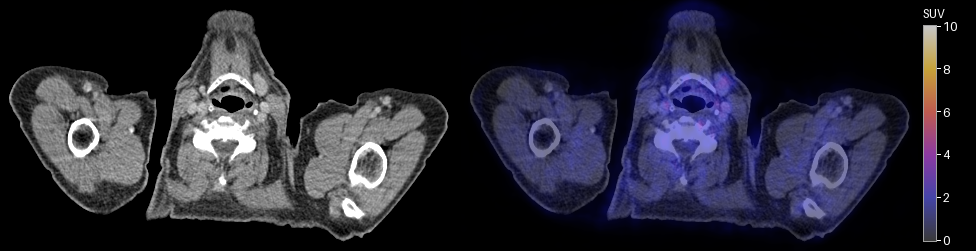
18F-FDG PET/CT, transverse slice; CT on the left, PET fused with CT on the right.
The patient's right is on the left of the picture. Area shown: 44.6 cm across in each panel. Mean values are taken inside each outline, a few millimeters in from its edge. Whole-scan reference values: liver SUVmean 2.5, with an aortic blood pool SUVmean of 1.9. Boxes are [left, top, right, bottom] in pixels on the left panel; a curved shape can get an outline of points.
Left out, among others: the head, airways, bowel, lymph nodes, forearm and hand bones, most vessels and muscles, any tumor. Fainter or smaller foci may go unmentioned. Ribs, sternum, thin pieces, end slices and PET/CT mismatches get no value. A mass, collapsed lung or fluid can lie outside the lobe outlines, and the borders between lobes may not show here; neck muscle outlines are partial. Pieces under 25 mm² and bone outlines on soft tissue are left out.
Middle of the neck.
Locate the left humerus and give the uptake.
At [348, 142, 386, 189]; SUVmean 0.8.
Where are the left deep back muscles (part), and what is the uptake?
At [231, 162, 248, 185]; SUVmean 1.6.
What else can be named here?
Cervical vertebrae (parts of three levels): [218, 117, 230, 121] and [194, 120, 254, 159] and [220, 176, 225, 182]; SUVmean 1.8
Right deep back muscles (part): [194, 168, 207, 181]
Left scapula: [340, 198, 364, 218]
Right humerus: [68, 118, 98, 157]; SUVmean 0.7